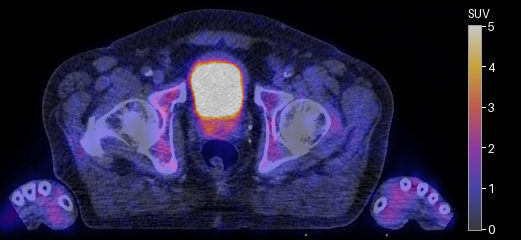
[18F]FDG PET/CT, axial view; fused image.
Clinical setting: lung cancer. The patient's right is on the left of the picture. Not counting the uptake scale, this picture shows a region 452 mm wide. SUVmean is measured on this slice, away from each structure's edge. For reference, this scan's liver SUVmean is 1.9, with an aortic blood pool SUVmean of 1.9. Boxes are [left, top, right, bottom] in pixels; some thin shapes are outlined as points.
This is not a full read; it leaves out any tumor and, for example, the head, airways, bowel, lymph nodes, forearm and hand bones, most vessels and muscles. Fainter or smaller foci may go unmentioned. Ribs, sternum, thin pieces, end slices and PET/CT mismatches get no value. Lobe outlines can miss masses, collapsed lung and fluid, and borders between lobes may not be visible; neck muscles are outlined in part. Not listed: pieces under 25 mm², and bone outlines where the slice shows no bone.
The slice passes through the pelvis.
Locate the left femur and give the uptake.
At [279, 98, 331, 148]; mean SUV 0.5.
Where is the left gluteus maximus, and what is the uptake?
At [244, 160, 362, 213]; mean SUV 0.5.
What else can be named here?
Right external iliac or femoral vein: [152, 71, 163, 82]
Left gluteus medius: [329, 120, 364, 167]; mean SUV 0.9
Right iliopsoas muscle: [109, 69, 142, 92]; mean SUV 0.6
Left femoral artery: [284, 66, 294, 76]
Left pelvic bone around the acetabulum: [254, 85, 307, 172]; mean SUV 1.2
Right femoral artery: [141, 66, 151, 75]
Left iliopsoas muscle: [291, 66, 330, 93]; mean SUV 0.8
Right acetabulum, superior pubic ramus and ischium: [138, 82, 187, 175]; mean SUV 1.6
Left external iliac or femoral vein: [272, 73, 283, 85]
Right femur: [80, 98, 159, 158]; mean SUV 0.7
Bladder: [189, 71, 246, 113]; peak above the display maximum of SUV 5
Right gluteus maximus: [80, 162, 194, 213]; mean SUV 0.4
Left gluteus minimus: outline 346,102 350,102 351,107 344,136 327,155 321,155 321,149 328,144 345,118